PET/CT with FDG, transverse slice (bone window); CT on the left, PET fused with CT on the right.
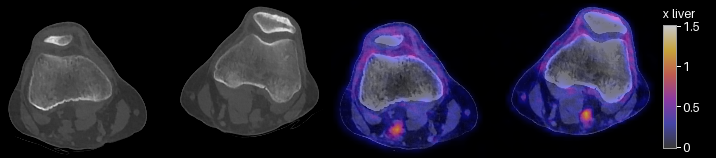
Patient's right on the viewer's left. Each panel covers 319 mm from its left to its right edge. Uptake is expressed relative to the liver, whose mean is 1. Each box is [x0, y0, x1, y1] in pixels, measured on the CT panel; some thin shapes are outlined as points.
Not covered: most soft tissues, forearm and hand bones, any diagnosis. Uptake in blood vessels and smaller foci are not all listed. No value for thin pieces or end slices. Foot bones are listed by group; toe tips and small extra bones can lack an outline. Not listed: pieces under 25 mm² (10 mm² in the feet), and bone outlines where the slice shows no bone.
Knee region.
On this slice:
Left femur: [215, 34, 301, 103]; about 0.1 x liver
Right femur: [27, 52, 112, 111]; about 0.1 x liver
Left kneecap: [253, 11, 295, 33]; about 0.1 x liver
Right kneecap: [41, 29, 74, 45]